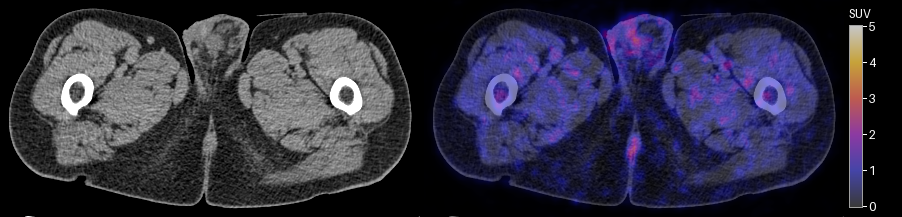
[18F]FDG PET/CT, axial view; left: CT; right: fused PET/CT.
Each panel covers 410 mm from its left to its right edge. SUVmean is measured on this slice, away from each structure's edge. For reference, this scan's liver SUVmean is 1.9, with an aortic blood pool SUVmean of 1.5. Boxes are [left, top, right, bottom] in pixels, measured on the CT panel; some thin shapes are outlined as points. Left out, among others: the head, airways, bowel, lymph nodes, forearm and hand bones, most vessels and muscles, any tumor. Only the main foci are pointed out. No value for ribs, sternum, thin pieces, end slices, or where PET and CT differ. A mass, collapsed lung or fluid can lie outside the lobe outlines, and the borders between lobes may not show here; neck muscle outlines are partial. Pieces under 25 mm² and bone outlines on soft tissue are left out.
Level of the upper thighs, below the pelvic bones.
| Structure | Location | Uptake |
|---|---|---|
| left gluteus maximus | [308, 127, 361, 171] | SUVmean 0.6 |
| right gluteus maximus | [57, 124, 107, 159] | SUVmean 0.5 |
| left femur | [330, 77, 362, 114] | SUVmean 1.0 |
| right femur | [61, 73, 93, 115] | SUVmean 1.1 |